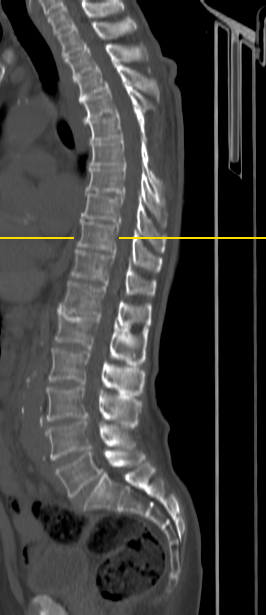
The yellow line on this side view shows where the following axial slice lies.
The line crosses the T10 vertebral body.
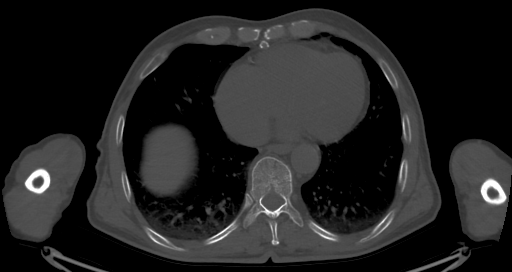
Transverse CT slice, bone window.
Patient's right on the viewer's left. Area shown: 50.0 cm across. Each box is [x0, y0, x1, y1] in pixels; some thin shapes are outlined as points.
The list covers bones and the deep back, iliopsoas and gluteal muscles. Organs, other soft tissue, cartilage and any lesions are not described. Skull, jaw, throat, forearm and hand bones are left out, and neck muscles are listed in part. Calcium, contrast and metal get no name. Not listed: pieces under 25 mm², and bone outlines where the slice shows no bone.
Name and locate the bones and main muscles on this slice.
| Structure | Location |
|---|---|
| part of T9 | [268, 220, 277, 243] |
| T10 vertebra | [243, 157, 302, 226] |
| left 6th rib | [380, 61, 397, 90] |
| left 7th rib | [402, 115, 411, 142] |
| left 8th rib | [398, 161, 406, 191] |
| left 9th rib | [358, 212, 393, 242] |
| left 10th rib | [308, 221, 337, 240] |
| right 6th rib | [140, 56, 160, 78] |
| right 7th rib | [116, 116, 123, 144] |
| right 8th rib | [122, 172, 130, 202] |
| right 9th rib | [146, 229, 184, 251] |
| right 10th rib | [204, 219, 237, 244] and [245, 194, 252, 207] |
| sternum | [261, 41, 266, 45] |
| left humerus | [480, 177, 506, 205] |
| right humerus | [24, 168, 50, 194] |
| left deep back muscles | [279, 220, 319, 248] |
| right deep back muscles | [226, 221, 269, 248] |